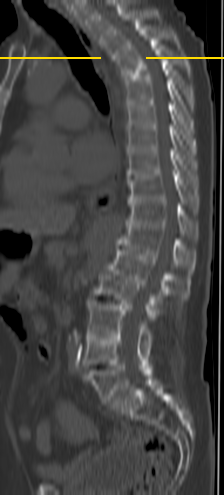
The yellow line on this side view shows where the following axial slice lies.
The line crosses the T4 vertebral body.
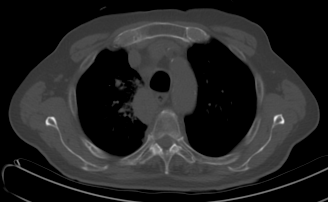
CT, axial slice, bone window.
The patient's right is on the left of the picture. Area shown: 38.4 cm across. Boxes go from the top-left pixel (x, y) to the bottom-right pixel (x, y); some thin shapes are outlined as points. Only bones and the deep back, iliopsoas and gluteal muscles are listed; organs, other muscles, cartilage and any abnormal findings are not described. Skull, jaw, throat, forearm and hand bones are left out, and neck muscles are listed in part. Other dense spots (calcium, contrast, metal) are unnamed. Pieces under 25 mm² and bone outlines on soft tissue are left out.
[{"structure": "T4", "location": "(152, 113) to (179, 139) and (159, 152) to (175, 173)"}, {"structure": "part of T5", "location": "(166, 144) to (193, 162) and (140, 143) to (162, 162)"}, {"structure": "left rib 2", "location": "(231, 47) to (245, 60)"}, {"structure": "left rib 3", "location": "(256, 78) to (262, 101)"}, {"structure": "left rib 4", "location": "(246, 119) to (258, 143)"}, {"structure": "left rib 5", "location": "outline (180, 137) (192, 149) (205, 157) (230, 156) (229, 161) (220, 164) (202, 162) (183, 147) (179, 141)"}, {"structure": "right rib 2", "location": "(80, 54) to (95, 70)"}, {"structure": "right rib 3", "location": "(69, 90) to (75, 115)"}, {"structure": "right rib 4", "location": "(83, 140) to (106, 158)"}, {"structure": "right rib 5", "location": "(124, 136) to (150, 164)"}, {"structure": "sternum", "location": "(136, 22) to (188, 41)"}, {"structure": "left scapula", "location": "outline (277, 114) (282, 115) (284, 122) (273, 127) (269, 141) (251, 157) (246, 169) (233, 170) (231, 168) (241, 165) (266, 142) (270, 135) (273, 117)"}, {"structure": "right scapula", "location": "outline (49, 116) (55, 118) (64, 143) (72, 151) (91, 163) (108, 166) (102, 169) (83, 168) (82, 161) (63, 144) (58, 131) (54, 127) (46, 125) (45, 120)"}, {"structure": "left paraspinal muscles", "location": "(171, 157) to (193, 172)"}, {"structure": "right paraspinal muscles", "location": "(142, 156) to (162, 171)"}]